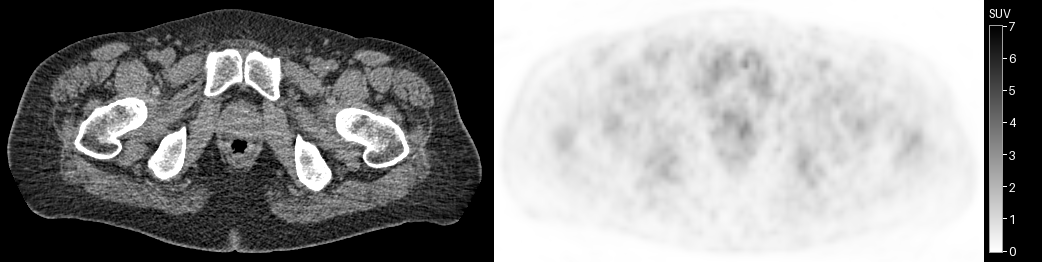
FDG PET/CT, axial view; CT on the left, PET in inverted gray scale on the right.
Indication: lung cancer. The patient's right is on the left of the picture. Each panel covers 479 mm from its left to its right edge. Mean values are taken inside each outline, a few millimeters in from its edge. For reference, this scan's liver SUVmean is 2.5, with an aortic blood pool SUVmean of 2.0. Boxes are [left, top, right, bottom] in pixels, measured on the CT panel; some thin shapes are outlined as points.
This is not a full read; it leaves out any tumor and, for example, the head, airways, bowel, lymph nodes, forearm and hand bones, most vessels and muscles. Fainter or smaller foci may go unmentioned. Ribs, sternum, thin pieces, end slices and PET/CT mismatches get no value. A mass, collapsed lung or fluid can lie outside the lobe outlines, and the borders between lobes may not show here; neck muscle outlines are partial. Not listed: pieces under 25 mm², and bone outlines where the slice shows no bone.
Pelvic level.
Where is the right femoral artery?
At [147, 51, 158, 60].
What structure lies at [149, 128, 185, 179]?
Right ischium, SUVmean 1.5.
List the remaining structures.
Left ischium: [295, 135, 331, 191]; SUVmean 1.5
Left pubic bone: [244, 52, 280, 100]; SUVmean 1.9
Left gluteus maximus: [272, 163, 422, 222]; SUVmean 0.7
Left femoral artery: [326, 60, 337, 70]
Right iliopsoas: [115, 60, 149, 91]; SUVmean 1.3
Left iliopsoas: [337, 71, 368, 102]; SUVmean 1.1
Right femoral vein: [161, 49, 174, 63]
Right pubic bone: [204, 49, 242, 96]; SUVmean 2.0
Right femur: [75, 97, 147, 158]; SUVmean 1.0
Right gluteus maximus: [66, 160, 205, 213]; SUVmean 0.7
Left femur: [335, 108, 408, 167]; SUVmean 1.0
Left femoral vein: [310, 58, 325, 73]